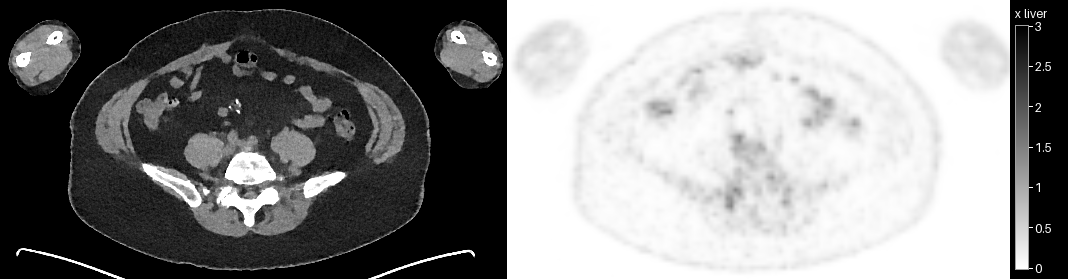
[18F]FDG PET/CT, axial view; CT on the left, PET in inverted gray scale on the right.
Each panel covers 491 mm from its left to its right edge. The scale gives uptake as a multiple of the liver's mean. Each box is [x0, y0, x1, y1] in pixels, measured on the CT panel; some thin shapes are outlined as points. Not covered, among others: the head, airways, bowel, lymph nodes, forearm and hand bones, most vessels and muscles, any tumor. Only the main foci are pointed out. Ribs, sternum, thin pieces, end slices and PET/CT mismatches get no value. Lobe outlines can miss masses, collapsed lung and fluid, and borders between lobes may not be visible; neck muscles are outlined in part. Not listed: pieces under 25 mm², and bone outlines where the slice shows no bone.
Level of the iliac crests.
[{"structure": "left common iliac artery", "location": "[249, 135, 258, 144]"}, {"structure": "right common iliac artery", "location": "[226, 131, 238, 142]"}, {"structure": "left common iliac vein", "location": "[237, 140, 254, 150]"}, {"structure": "right common iliac vein", "location": "[223, 143, 234, 154]"}, {"structure": "left deep back muscles", "location": "[257, 200, 305, 233]", "uptake": "mean uptake 0.3 times the liver's"}, {"structure": "right deep back muscles", "location": "[200, 200, 244, 234]", "uptake": "mean uptake 0.3 times the liver's"}, {"structure": "right gluteus medius", "location": "[154, 182, 179, 199]"}, {"structure": "left psoas", "location": "[272, 131, 311, 165]", "uptake": "mean uptake 0.1 times the liver's"}, {"structure": "right psoas", "location": "[186, 134, 222, 168]", "uptake": "mean uptake 0.2 times the liver's"}, {"structure": "right iliacus", "location": "[168, 169, 182, 176]"}, {"structure": "left ilium", "location": "[303, 171, 345, 198]", "uptake": "mean uptake 0.4 times the liver's"}, {"structure": "right ilium", "location": "outline 140,163 188,180 201,197 201,204 191,207 178,191 146,173", "uptake": "mean uptake 0.4 times the liver's"}, {"structure": "sacrum", "location": "[203, 186, 210, 194]"}, {"structure": "vertebra", "location": "[225, 152, 274, 184] and outline 265,191 273,197 274,202 263,204 255,211 251,225 245,224 245,215 239,208 222,204 228,195 236,194 245,202 258,199", "uptake": "mean uptake 0.5 times the liver's"}]